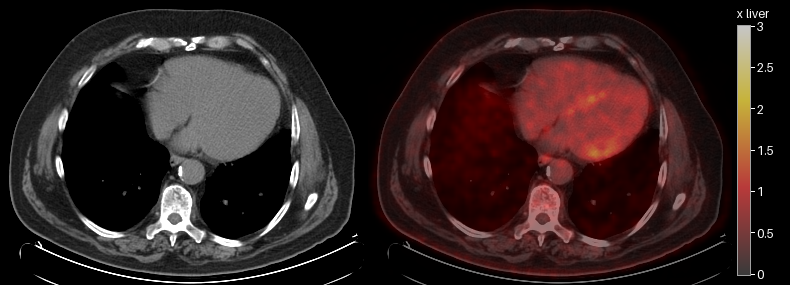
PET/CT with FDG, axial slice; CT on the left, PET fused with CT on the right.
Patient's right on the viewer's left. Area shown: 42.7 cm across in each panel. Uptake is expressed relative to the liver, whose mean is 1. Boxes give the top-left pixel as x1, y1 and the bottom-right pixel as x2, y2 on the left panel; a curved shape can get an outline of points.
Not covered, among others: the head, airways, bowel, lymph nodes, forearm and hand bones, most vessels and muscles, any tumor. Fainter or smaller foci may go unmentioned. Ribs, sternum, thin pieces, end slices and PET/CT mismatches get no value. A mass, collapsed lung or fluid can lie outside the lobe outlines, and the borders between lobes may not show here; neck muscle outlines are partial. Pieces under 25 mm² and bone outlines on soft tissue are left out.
The slice passes through the chest.
Left lower lobe x1=201 y1=150 x2=290 y2=238: mean uptake 0.3 times the liver's. Right lower lobe x1=63 y1=90 x2=168 y2=230: mean uptake 0.3 times the liver's. The right middle lobe is at x1=83 y1=63 x2=121 y2=94. The left upper lobe is at x1=260 y1=134 x2=290 y2=151. Myocardium outline 254,78 267,81 278,93 280,108 272,130 257,148 241,158 223,161 211,157 206,148 230,151 251,140 271,114 272,96 266,88 250,86 231,93 197,116 192,123 190,111 219,87: mean uptake 1.1 times the liver's. Left atrium, x1=175 y1=126 x2=205 y2=150, mean uptake 0.8 times the liver's. Right atrium x1=146 y1=80 x2=186 y2=138: mean uptake 0.7 times the liver's. Left ventricle, x1=193 y1=87 x2=272 y2=150, mean uptake 0.8 times the liver's. The right ventricle is at x1=161 y1=57 x2=254 y2=112, mean uptake 0.7 times the liver's. The aorta is at x1=178 y1=159 x2=204 y2=184, mean uptake 0.6 times the liver's. The left deep back muscles are at x1=177 y1=236 x2=221 y2=257, mean uptake 0.3 times the liver's. Right deep back muscles x1=124 y1=234 x2=167 y2=253: mean uptake 0.3 times the liver's. Left scapula at x1=305 y1=194 x2=316 y2=208. Sternum at x1=186 y1=43 x2=195 y2=50. The vertebrae (parts of two levels) are at x1=146 y1=186 x2=202 y2=241 and x1=170 y1=234 x2=175 y2=244, mean uptake 0.7 times the liver's. The right ribs are at x1=78 y1=68 x2=93 y2=87 and x1=59 y1=110 x2=67 y2=130 and x1=56 y1=157 x2=63 y2=177 and outline 81,218 88,220 103,230 120,233 123,236 110,237 101,235 89,227. Left ribs: x1=291 y1=110 x2=298 y2=141 and x1=290 y1=162 x2=297 y2=186 and x1=260 y1=202 x2=289 y2=235 and x1=203 y1=230 x2=239 y2=245.